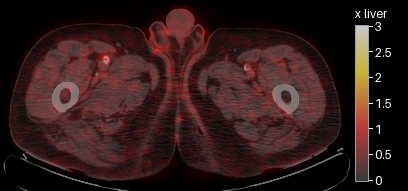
18F-FDG PET/CT, transverse slice; fused image.
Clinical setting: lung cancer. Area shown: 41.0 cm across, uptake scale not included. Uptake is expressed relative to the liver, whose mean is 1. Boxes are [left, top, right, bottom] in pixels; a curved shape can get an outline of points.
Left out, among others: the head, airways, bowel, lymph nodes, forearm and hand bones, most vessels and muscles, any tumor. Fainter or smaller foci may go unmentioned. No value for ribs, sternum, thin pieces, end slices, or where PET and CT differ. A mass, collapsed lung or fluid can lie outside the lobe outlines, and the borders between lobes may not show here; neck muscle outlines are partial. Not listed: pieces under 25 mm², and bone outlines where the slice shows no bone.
Level of the upper thighs, below the pelvic bones.
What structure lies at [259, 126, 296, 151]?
Left gluteus maximus, mean uptake 0.3 times the liver's.
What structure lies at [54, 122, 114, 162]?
Right gluteus maximus, mean uptake 0.3 times the liver's.
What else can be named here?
Left femur: [272, 84, 298, 113]; mean uptake 0.2 times the liver's
Right femur: [51, 81, 78, 111]; mean uptake 0.3 times the liver's